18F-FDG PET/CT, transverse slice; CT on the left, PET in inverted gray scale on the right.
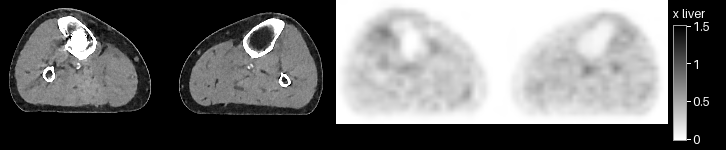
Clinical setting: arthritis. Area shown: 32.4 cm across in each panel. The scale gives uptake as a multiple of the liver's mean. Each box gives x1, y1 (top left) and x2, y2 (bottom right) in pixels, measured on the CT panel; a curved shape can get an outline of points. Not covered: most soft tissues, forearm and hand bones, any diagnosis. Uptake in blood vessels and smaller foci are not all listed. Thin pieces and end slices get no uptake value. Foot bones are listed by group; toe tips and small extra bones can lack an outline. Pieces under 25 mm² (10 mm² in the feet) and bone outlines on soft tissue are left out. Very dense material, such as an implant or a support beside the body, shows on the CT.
Lower legs.
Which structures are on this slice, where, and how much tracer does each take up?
Left fibula at x1=279 y1=72 x2=290 y2=85. The right fibula is at x1=43 y1=66 x2=54 y2=81. Left tibia, x1=244 y1=17 x2=284 y2=58, mean uptake 0.1 times the liver's. Right tibia, x1=58 y1=16 x2=95 y2=59, mean uptake 0.1 times the liver's.